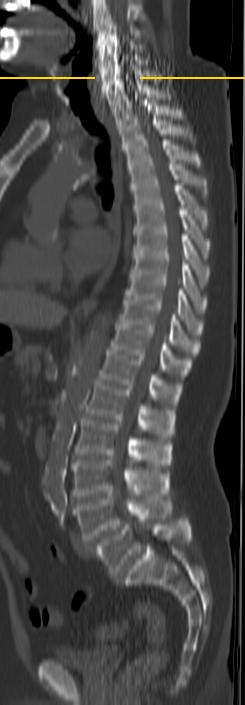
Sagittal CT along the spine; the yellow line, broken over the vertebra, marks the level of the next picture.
Level: C6.
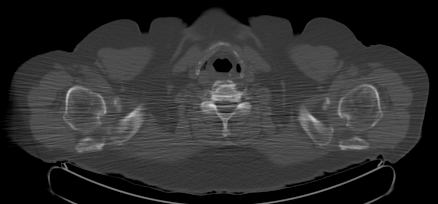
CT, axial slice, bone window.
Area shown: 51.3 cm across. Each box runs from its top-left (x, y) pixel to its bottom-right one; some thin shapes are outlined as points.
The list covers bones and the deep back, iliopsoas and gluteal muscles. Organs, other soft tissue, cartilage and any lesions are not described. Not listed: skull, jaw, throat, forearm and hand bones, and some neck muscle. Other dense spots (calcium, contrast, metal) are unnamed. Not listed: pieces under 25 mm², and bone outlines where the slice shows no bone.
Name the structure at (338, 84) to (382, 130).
Left humerus.
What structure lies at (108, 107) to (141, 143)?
Right clavicle.
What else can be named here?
Right deep back muscles (part): (193, 116) to (214, 138)
Left deep back muscles (part): (233, 118) to (253, 138)
Left clavicle: (300, 109) to (333, 144)
Part of C7: (200, 102) to (213, 107)
Left scapula: (339, 134) to (367, 148)
Right humerus: (63, 86) to (105, 133)
C6 vertebra: (207, 81) to (247, 103) and outline (207, 104) (214, 105) (219, 113) (231, 113) (240, 105) (248, 104) (250, 107) (247, 113) (235, 113) (227, 120) (225, 135) (223, 121) (215, 113) (203, 110) (202, 107)
Right scapula: (76, 134) to (104, 151)